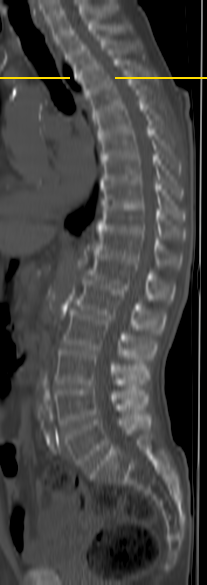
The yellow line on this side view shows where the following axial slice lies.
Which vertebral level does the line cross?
The line crosses the T4 vertebral body.
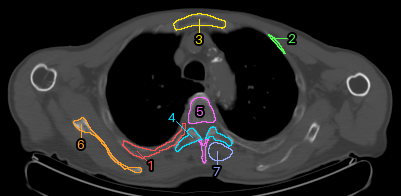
Axial CT, bone window.
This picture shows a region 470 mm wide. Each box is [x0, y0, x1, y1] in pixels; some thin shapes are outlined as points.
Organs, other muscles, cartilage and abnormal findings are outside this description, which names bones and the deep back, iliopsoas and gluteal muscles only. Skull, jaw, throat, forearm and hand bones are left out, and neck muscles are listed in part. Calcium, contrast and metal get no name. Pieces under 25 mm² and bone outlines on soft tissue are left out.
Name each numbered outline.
1: right 5th rib
2: left 2nd rib
3: sternum
4: T5 vertebra
5: T4 vertebra
6: right scapula
7: left deep back muscles
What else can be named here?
Part of T3: [195, 94, 203, 96]
Left 3rd rib: [296, 76, 304, 91]
Left 4th rib: [293, 107, 303, 122]
Left 5th rib: outline 218,123 230,133 246,141 264,142 276,138 278,143 281,142 276,147 263,152 256,151 238,144 223,133
Right 2nd rib: [120, 31, 135, 50]
Right 3rd rib: [99, 75, 105, 95]
Right 4th rib: [103, 110, 112, 128]
Left humerus: [346, 72, 370, 96]
Right humerus: [30, 63, 56, 91]
Left scapula: outline 314,121 319,124 319,128 312,141 308,140 290,152 281,163 258,169 260,164 270,164 283,158 289,147 305,136
Right deep back muscles: [175, 144, 199, 162]